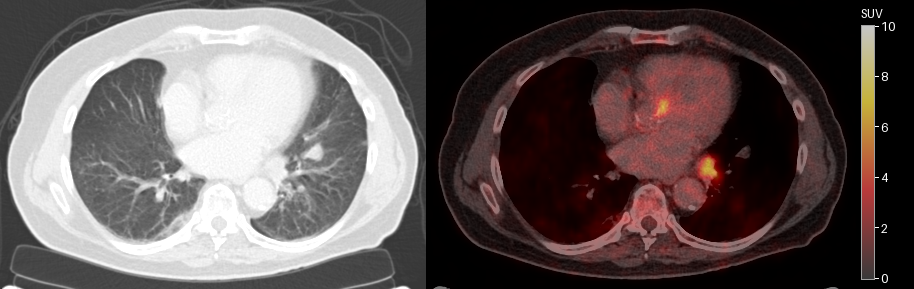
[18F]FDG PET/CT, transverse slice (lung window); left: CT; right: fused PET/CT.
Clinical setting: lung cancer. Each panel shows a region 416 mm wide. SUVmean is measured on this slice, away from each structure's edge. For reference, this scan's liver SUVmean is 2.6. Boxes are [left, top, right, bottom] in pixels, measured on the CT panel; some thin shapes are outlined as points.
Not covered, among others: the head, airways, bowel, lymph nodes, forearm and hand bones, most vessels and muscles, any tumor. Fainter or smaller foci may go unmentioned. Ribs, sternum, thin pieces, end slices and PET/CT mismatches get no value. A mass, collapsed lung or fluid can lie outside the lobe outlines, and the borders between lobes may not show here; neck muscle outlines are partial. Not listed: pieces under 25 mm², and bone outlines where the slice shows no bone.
The slice passes through the chest.
On this slice:
Left lower lobe: [250, 135, 366, 240]; SUVmean 0.6, well below the liver
Right lower lobe: [70, 138, 205, 241]; SUVmean 0.7, well below the liver
Right middle lobe: [72, 59, 172, 158]; SUVmean 0.5, well below the liver
Left upper lobe: [281, 59, 366, 155]; SUVmean 0.1, well below the liver
Myocardium: outline 269,59 292,62 299,69 305,85 299,118 288,135 272,146 266,146 264,141 280,126 292,104 293,84 288,72 272,69 260,79 246,103 226,106 244,79; SUVmean 1.6, below the liver
Left atrium: [187, 125, 263, 175]; SUVmean 1.6, below the liver
Right atrium: [163, 84, 200, 138]; SUVmean 1.4, below the liver
Left ventricle: [224, 70, 292, 141]; SUVmean 1.8, below the liver
Right ventricle: [189, 53, 268, 103]; SUVmean 1.4, below the liver
Aorta: [243, 178, 274, 211] and [206, 109, 220, 123]; SUVmean 1.7, below the liver
Left deep back muscles: [223, 238, 269, 260]; SUVmean 1.1
Right deep back muscles: [169, 238, 212, 260]; SUVmean 1.1
Right scapula: [51, 183, 68, 212]
Sternum: [200, 29, 243, 43]
Vertebrae (parts of two levels): [196, 184, 237, 234] and [212, 238, 225, 249]; SUVmean 2.3
Right ribs: [86, 64, 111, 86] and [64, 107, 75, 132] and [61, 158, 72, 194] and outline 196,212 200,219 188,237 159,251 135,254 113,243 148,246 163,241 181,231
Left ribs: [340, 65, 356, 84] and [363, 101, 374, 120] and [366, 144, 376, 172] and outline 239,214 260,235 289,244 309,241 340,225 319,245 302,251 284,251 249,239 237,224
There is a focus of increased uptake in the chest, left of the midline, next to the left lower lobe (peak SUV 6.8 in this picture), at [269, 156, 289, 180].